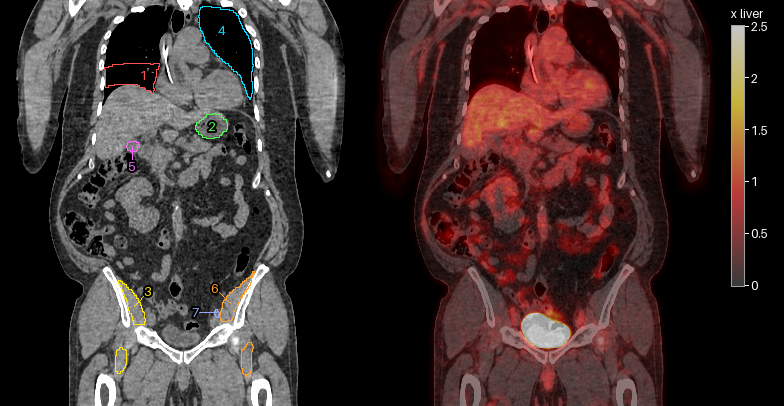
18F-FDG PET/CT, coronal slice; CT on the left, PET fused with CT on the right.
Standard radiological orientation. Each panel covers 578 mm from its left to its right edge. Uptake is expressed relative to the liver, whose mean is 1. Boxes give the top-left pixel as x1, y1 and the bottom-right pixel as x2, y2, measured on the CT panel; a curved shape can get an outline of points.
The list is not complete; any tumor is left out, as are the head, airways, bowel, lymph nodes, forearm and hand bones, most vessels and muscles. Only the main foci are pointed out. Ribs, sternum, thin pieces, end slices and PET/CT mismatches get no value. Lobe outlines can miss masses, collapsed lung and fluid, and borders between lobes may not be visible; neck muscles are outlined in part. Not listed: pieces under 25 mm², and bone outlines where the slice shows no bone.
The plane lies in the middle of the trunk.
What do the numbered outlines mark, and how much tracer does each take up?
1: right middle lobe, mean uptake 0.3 times the liver's
2: stomach, mean uptake 0.7 times the liver's
3: right iliopsoas, mean uptake 0.2 times the liver's
4: left upper lobe, mean uptake 0.2 times the liver's
5: gallbladder, mean uptake 0.5 times the liver's
6: left iliopsoas, mean uptake 0.2 times the liver's
7: left iliac artery
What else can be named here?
Urinary bladder: x1=162 y1=325 x2=199 y2=346; peak above 2.5 times the liver's mean, the top of the scale
Liver: x1=96 y1=85 x2=207 y2=160; mean uptake on this slice 1.0 times the whole liver's mean
Right lower lobe: x1=104 y1=85 x2=120 y2=100
Right upper lobe: x1=104 y1=7 x2=170 y2=66; mean uptake 0.2 times the liver's
Pancreas: x1=175 y1=138 x2=210 y2=154 and x1=150 y1=148 x2=171 y2=172; mean uptake 0.5 times the liver's
Myocardium: outline 213,69 232,70 238,76 243,92 242,102 238,106 234,106 231,109 204,109 194,102 194,92 205,104 229,104 234,102 236,89 233,79 223,72 207,75; mean uptake 0.6 times the liver's
Right atrium: x1=157 y1=70 x2=190 y2=103; mean uptake 0.8 times the liver's
Left ventricle: x1=193 y1=73 x2=235 y2=103; mean uptake 0.9 times the liver's
Aorta: x1=174 y1=31 x2=200 y2=83 and x1=172 y1=208 x2=181 y2=238; mean uptake 0.8 times the liver's
Right iliac artery: x1=145 y1=308 x2=150 y2=314
Left external iliac or femoral vein: x1=210 y1=315 x2=218 y2=327
Right external iliac or femoral vein: x1=146 y1=312 x2=155 y2=326
Portal and splenic vein: x1=181 y1=154 x2=189 y2=160 and x1=151 y1=129 x2=156 y2=137 and x1=169 y1=155 x2=173 y2=160
Pulmonary artery: x1=184 y1=45 x2=206 y2=62; mean uptake 0.8 times the liver's
Left gluteus medius: x1=255 y1=277 x2=284 y2=333; mean uptake 0.2 times the liver's
Right gluteus medius: x1=79 y1=281 x2=106 y2=345; mean uptake 0.2 times the liver's
Left gluteus minimus: x1=247 y1=287 x2=262 y2=335; mean uptake 0.2 times the liver's
Right gluteus minimus: x1=104 y1=278 x2=118 y2=321; mean uptake 0.2 times the liver's
Left ilium, acetabulum and pubic bone: outline 261,264 266,265 268,270 252,289 244,311 243,323 239,327 231,328 226,341 219,345 205,346 191,359 189,364 186,364 184,361 184,352 186,350 192,349 203,342 218,325 234,324 235,314 241,299 251,285 252,278; mean uptake 0.3 times the liver's
Right acetabulum and pubic bone: outline 139,325 149,331 155,331 156,335 165,344 181,352 179,364 161,348 153,348 150,345 139,342 135,330; mean uptake 0.3 times the liver's
Right ilium: outline 105,267 112,271 120,287 128,315 127,327 122,321 121,308 113,284 105,276; mean uptake 0.2 times the liver's
Left femur: x1=251 y1=378 x2=271 y2=405 and x1=231 y1=334 x2=239 y2=345; mean uptake 0.2 times the liver's
Right femur: x1=95 y1=374 x2=115 y2=405; mean uptake 0.2 times the liver's
Left humerus: x1=279 y1=0 x2=290 y2=5
Right humerus: x1=69 y1=0 x2=85 y2=15; mean uptake 0.4 times the liver's
Vertebra: x1=177 y1=0 x2=191 y2=3
Right ribs: x1=132 y1=7 x2=144 y2=11 and x1=114 y1=16 x2=123 y2=22 and x1=105 y1=31 x2=109 y2=39 and x1=102 y1=45 x2=105 y2=53 and x1=99 y1=60 x2=103 y2=69 and x1=100 y1=78 x2=103 y2=90 and x1=98 y1=103 x2=102 y2=113 and x1=92 y1=133 x2=95 y2=144 and x1=89 y1=160 x2=93 y2=168
Left ribs: x1=222 y1=0 x2=232 y2=6 and x1=239 y1=9 x2=246 y2=17 and x1=246 y1=25 x2=255 y2=36 and x1=254 y1=40 x2=259 y2=49 and x1=255 y1=57 x2=259 y2=68 and x1=254 y1=78 x2=257 y2=91 and x1=254 y1=106 x2=258 y2=121 and x1=258 y1=139 x2=261 y2=150 and x1=252 y1=173 x2=259 y2=187
Increased uptake in or close to the urinary bladder lies at x1=157 y1=314 x2=204 y2=346; peak above 2.5 times the liver's mean, the top of the scale. The bladder's area of uptake on PET is larger than its outline on the CT.